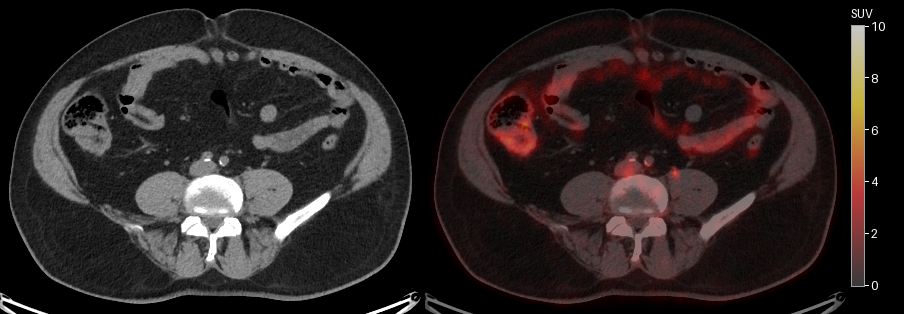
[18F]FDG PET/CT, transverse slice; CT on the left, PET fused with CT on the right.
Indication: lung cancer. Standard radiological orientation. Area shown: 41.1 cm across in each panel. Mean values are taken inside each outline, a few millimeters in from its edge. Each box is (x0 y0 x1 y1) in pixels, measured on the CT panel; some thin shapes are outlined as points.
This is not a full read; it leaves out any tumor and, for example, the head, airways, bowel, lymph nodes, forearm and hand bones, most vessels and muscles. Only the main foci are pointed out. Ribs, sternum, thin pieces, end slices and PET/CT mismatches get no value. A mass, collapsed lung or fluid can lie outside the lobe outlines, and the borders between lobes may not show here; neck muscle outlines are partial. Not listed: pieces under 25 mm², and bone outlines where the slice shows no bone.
Lower abdomen, at the iliac crests.
The left common iliac artery is at (219 156 228 166). Right common iliac artery at (201 152 212 162). Left common iliac vein: (206 163 215 171). Right common iliac vein at (190 162 203 174). The left deep back muscles are at (220 233 274 276), SUVmean 0.6. Right deep back muscles, (144 234 204 274), SUVmean 0.6. Left psoas, (242 170 288 213), SUVmean 0.6. Right psoas (138 173 183 215): SUVmean 0.5. Left ilium, outline 327,192 330,193 329,198 321,208 281,240 275,237 277,227 290,215, SUVmean 0.8. The right ilium is at (126 224 141 229). The vertebrae (parts of two levels) are at outline 212,175 230,179 238,186 241,203 237,209 231,197 214,186 204,185 195,192 188,191 194,181 and (196 209 204 212) and (181 216 199 231) and (225 218 240 233) and (187 224 206 235) and outline 224,224 229,224 234,229 235,234 217,236 215,252 212,258 208,260 210,235 215,235, SUVmean 1.0.
There is also increased uptake at (96 121 102 130), (80 137 86 144) and (99 143 106 150) (highest among them: peak SUV 4.9 in this picture), outside the named organs.